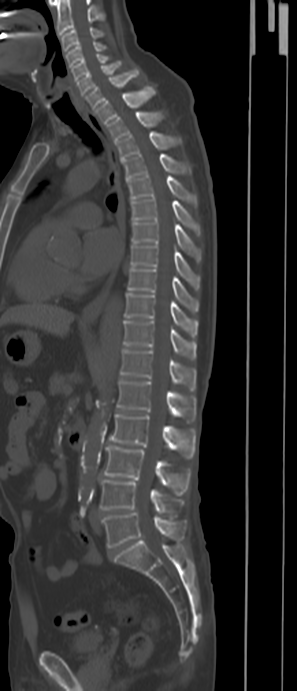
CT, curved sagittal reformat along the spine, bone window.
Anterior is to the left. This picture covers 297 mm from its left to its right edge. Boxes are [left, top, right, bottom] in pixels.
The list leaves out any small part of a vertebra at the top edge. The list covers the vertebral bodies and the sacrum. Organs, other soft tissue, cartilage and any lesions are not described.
C2: [57, 0, 73, 34] (cut by the top edge). C3 at [62, 33, 77, 48]. The C4 vertebra is at [66, 50, 82, 62]. The C5 vertebra is at [73, 63, 88, 76]. C6 at [77, 77, 93, 91]. C7 at [88, 89, 103, 104]. T1 at [96, 103, 113, 120]. T2 at [108, 121, 126, 137]. The T3 vertebra is at [118, 138, 137, 156]. T4: [124, 157, 146, 177]. The T5 vertebra is at [128, 177, 152, 198]. T6: [132, 199, 156, 219]. T7: [133, 223, 158, 240]. T8: [130, 246, 158, 266]. T9: [129, 269, 155, 290]. T10 at [126, 294, 155, 315]. T11 at [125, 321, 154, 346]. T12 at [121, 351, 152, 376]. L1 at [119, 382, 151, 409]. L2: [112, 417, 148, 444]. The L3 vertebra is at [107, 445, 143, 477]. The L4 vertebra is at [101, 481, 134, 508]. L5: [104, 513, 139, 545]. Sacrum and coccyx: [114, 539, 200, 662].